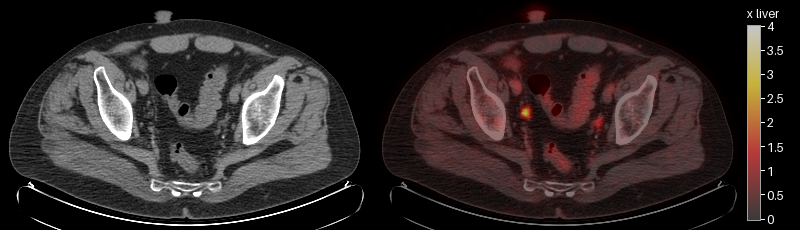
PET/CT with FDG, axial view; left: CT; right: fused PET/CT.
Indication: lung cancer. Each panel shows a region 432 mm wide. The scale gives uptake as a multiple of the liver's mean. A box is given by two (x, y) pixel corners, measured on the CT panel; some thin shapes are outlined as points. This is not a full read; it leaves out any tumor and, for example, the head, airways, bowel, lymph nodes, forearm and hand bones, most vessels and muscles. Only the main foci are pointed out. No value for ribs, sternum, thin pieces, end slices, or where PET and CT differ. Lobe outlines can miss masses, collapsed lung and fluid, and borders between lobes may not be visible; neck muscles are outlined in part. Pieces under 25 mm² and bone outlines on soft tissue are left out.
The slice passes through the pelvis.
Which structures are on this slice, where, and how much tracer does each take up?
Anatomy and uptake:
Left external iliac artery: (235, 84)-(240, 90)
Right external iliac artery: (134, 79)-(138, 84)
Left external iliac vein: (229, 88)-(238, 103)
Right external iliac vein: (137, 81)-(147, 94)
Left gluteus maximus: outline (321, 136) (328, 151) (328, 159) (322, 166) (264, 181) (234, 197) (223, 196) (225, 184) (240, 170); about 0.2 x liver
Right gluteus maximus: (42, 128)-(150, 197); about 0.3 x liver
Left gluteus medius: (284, 80)-(324, 145); about 0.3 x liver
Right gluteus medius: (45, 75)-(83, 131); about 0.4 x liver
Left gluteus minimus: outline (291, 78) (295, 78) (300, 85) (297, 110) (281, 133) (267, 140) (285, 105); about 0.3 x liver
Right gluteus minimus: (78, 69)-(107, 132); about 0.4 x liver
Left iliopsoas muscle: (242, 59)-(290, 96); about 0.3 x liver
Right iliopsoas muscle: outline (95, 56) (111, 62) (133, 85) (131, 99) (125, 98) (115, 88) (105, 70) (93, 62) (92, 58); about 0.5 x liver
Left iliac bone: (242, 76)-(283, 144); about 0.3 x liver
Right iliac bone: (94, 67)-(132, 140); about 0.5 x liver
Sacrum: (151, 180)-(220, 196)
There is also increased uptake at (149, 108)-(155, 116) (up to 3.4 x liver), outside the named organs.